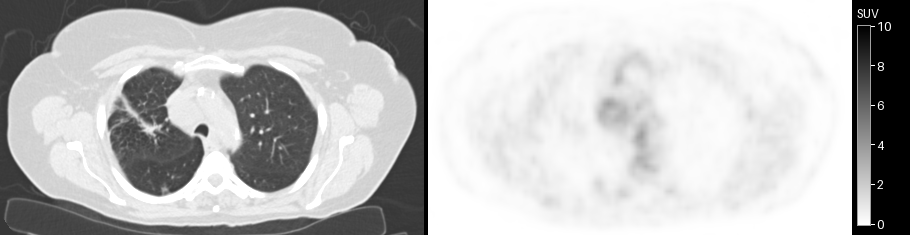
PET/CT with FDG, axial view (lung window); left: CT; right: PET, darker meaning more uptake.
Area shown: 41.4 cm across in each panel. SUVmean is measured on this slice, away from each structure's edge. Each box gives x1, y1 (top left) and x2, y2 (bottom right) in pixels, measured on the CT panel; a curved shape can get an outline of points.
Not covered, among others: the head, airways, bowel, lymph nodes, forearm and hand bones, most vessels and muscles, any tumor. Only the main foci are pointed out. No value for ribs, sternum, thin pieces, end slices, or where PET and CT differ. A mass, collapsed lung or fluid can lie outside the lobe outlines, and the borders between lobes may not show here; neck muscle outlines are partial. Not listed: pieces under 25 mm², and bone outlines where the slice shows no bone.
Thoracic level.
| Structure | Location | Uptake |
|---|---|---|
| left lower lobe | x1=234 y1=164 x2=299 y2=192 | SUVmean 0.3 |
| right lower lobe | x1=122 y1=159 x2=193 y2=195 | SUVmean 0.4 |
| left upper lobe | x1=220 y1=65 x2=316 y2=174 | SUVmean 0.3 |
| right upper lobe | x1=108 y1=67 x2=204 y2=171 | SUVmean 0.5 |
| aorta | x1=203 y1=95 x2=236 y2=144 | - |
| left deep back muscles | x1=219 y1=192 x2=245 y2=209 | SUVmean 0.7 |
| right deep back muscles | x1=186 y1=193 x2=212 y2=211 | SUVmean 0.6 |
| left scapula | outline 344,136 351,136 353,140 343,147 342,159 337,171 322,190 320,202 315,206 307,207 337,167 340,157 339,142 | - |
| right scapula | outline 74,141 81,144 83,157 89,170 124,203 112,201 107,188 87,171 80,153 67,147 68,143 | - |
| sternum | x1=184 y1=55 x2=233 y2=71 | - |
| vertebrae (parts of two levels) | x1=202 y1=152 x2=229 y2=168 and outline 211,170 224,172 230,183 238,187 245,197 240,197 225,186 218,192 202,189 188,200 186,196 191,189 200,183 205,172 | - |
| right ribs | x1=119 y1=67 x2=139 y2=81 and x1=97 y1=107 x2=104 y2=138 and outline 114,170 137,192 154,198 178,192 198,171 200,177 184,196 151,203 129,194 117,180 | - |
| left ribs | x1=270 y1=62 x2=298 y2=80 and x1=319 y1=105 x2=326 y2=132 and x1=290 y1=158 x2=316 y2=192 and x1=229 y1=171 x2=264 y2=197 | - |
There is a focus of increased uptake in the chest, near the midline, next to the aorta (peak SUV 3.7 in this picture), at x1=208 y1=130 x2=215 y2=146. Focal uptake in the chest, right of the midline, at x1=174 y1=100 x2=188 y2=113: peak SUV 3.6 in this picture. There is a focus of increased uptake in the chest, right of the midline (peak SUV 2.9 in this picture), at x1=191 y1=110 x2=197 y2=117.